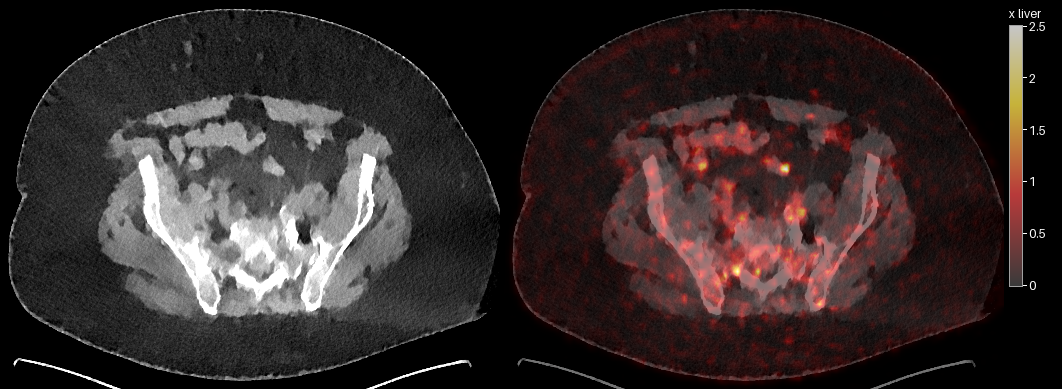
FDG PET/CT, axial slice; left: CT; right: fused PET/CT.
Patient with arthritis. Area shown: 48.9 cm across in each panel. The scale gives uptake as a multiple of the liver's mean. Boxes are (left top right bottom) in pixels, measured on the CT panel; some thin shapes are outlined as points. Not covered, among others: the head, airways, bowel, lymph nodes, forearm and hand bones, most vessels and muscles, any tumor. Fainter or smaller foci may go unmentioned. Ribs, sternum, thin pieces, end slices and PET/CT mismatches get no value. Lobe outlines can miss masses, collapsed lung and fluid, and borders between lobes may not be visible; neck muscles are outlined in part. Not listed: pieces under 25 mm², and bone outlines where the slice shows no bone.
Pelvic level.
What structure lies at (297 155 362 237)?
Left iliopsoas, mean uptake 0.2 times the liver's.
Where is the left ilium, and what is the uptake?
Outline 366,154 375,158 371,177 374,204 371,217 335,261 323,286 319,306 309,311 301,297 306,275 320,256 321,244 338,243 355,223 361,166; mean uptake 0.5 times the liver's.
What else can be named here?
Left gluteus maximus: (326 282 367 304); mean uptake 0.2 times the liver's
Right deep back muscles: (222 287 253 314); mean uptake 0.3 times the liver's
Right iliac vein: (217 205 233 224)
Right gluteus medius: outline 115,193 121,193 124,199 122,209 134,229 184,268 191,281 188,288 180,288 156,275 120,263 106,252 103,243 106,208; mean uptake 0.2 times the liver's
Right iliopsoas: (157 167 213 240); mean uptake 0.2 times the liver's
Right gluteus maximus: (122 275 193 314); mean uptake 0.2 times the liver's
Left deep back muscles: (265 287 298 312); mean uptake 0.3 times the liver's
Left gluteus medius: (331 182 407 286); mean uptake 0.2 times the liver's
Right gluteus minimus: (128 176 153 235); mean uptake 0.2 times the liver's
Sacrum: (198 224 319 300); mean uptake 0.6 times the liver's
Left iliac artery: (288 183 299 193)
Right ilium: outline 147,155 151,158 156,178 160,220 183,243 191,243 196,238 197,251 219,290 216,314 209,314 201,308 189,273 171,247 147,223 144,214 146,189 138,167 140,160; mean uptake 0.5 times the liver's
Right iliac artery: (217 195 228 204)
Left iliac vein: (285 198 301 215)